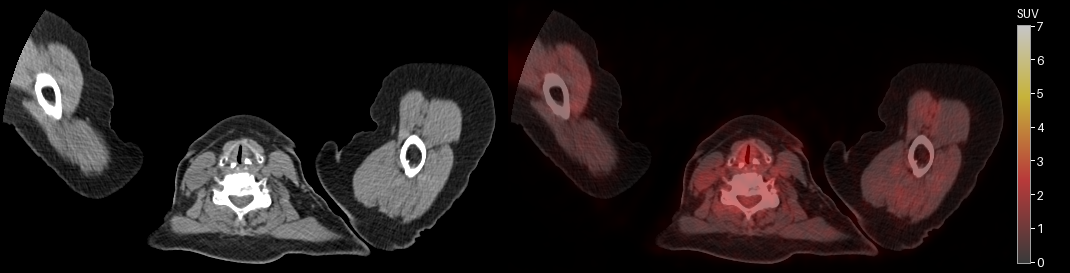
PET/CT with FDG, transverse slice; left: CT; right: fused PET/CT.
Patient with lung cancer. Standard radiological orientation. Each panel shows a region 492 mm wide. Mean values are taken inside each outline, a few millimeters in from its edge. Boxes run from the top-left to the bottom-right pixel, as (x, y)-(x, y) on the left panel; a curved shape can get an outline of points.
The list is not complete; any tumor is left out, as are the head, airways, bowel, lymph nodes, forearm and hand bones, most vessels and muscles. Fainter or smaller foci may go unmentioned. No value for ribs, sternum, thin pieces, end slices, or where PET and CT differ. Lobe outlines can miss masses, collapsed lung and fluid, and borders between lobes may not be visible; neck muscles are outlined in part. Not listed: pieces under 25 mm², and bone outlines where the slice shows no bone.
Middle of the neck.
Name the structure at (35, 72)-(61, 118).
Right humerus, SUVmean 0.6.
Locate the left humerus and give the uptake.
At (400, 135)-(425, 177); SUVmean 0.8.
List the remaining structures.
Cervical vertebra: (214, 173)-(270, 218); SUVmean 1.4
Left deep back muscles (part): (249, 212)-(273, 229); SUVmean 0.9